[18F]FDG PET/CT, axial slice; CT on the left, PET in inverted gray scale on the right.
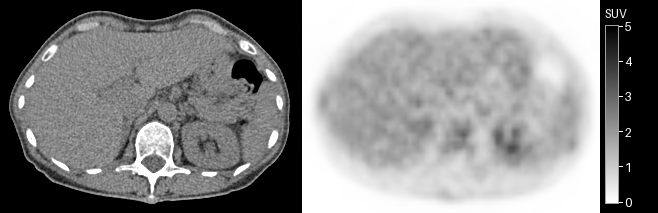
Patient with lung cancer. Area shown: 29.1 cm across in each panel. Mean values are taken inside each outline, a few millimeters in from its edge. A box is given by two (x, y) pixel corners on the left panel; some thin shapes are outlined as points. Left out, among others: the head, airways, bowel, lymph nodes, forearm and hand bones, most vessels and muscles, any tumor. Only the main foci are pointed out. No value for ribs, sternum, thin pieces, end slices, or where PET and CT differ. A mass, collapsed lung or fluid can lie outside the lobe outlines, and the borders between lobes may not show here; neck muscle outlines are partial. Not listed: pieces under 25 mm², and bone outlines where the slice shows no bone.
Abdominal level.
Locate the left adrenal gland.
At (186, 106)-(199, 115).
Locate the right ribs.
At (43, 45)-(56, 59) and (26, 76)-(32, 85) and (20, 96)-(23, 107) and (27, 130)-(34, 144) and (52, 159)-(68, 170) and (87, 169)-(100, 173).
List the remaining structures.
Right adrenal gland: (123, 119)-(133, 138)
Left ribs: (241, 42)-(256, 53) and (266, 70)-(274, 79) and (277, 96)-(282, 109) and (269, 131)-(277, 147) and (234, 163)-(250, 175) and (203, 172)-(216, 175)
Vertebra: outline (152, 122) (168, 128) (173, 140) (171, 161) (175, 167) (189, 172) (158, 175) (154, 180) (153, 196) (149, 196) (148, 176) (136, 170) (117, 168) (137, 161) (135, 140) (141, 128); SUVmean about 2.1
Stomach: (198, 54)-(231, 95); SUVmean about 2.0
Liver: (27, 28)-(229, 166); SUVmean about 1.8
Aorta: (157, 102)-(177, 119); SUVmean about 1.2
Right deep back muscles: (95, 173)-(148, 195); SUVmean about 0.7
Inferior vena cava: (123, 97)-(146, 118); SUVmean about 1.6
Pancreas: (194, 96)-(234, 119); SUVmean about 1.5
Left kidney: (183, 122)-(237, 167); SUVmean about 2.0
Spleen: (241, 93)-(276, 159); SUVmean about 1.7
Portal and splenic vein: (103, 82)-(128, 95)
Left deep back muscles: (157, 174)-(216, 196); SUVmean about 0.7